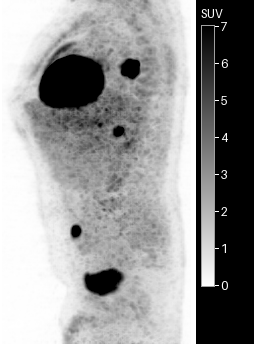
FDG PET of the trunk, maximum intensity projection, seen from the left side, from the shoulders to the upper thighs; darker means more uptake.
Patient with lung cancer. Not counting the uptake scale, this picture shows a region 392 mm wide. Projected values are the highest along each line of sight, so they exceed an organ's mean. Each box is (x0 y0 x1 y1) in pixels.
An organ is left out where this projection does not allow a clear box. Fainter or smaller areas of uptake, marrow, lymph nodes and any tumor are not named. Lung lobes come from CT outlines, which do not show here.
[{"structure": "heart", "location": "(37 41 125 108)", "uptake": "peak above the display maximum of SUV 7"}, {"structure": "liver", "location": "(23 84 147 192)", "uptake": "around SUV 3.3 as projected"}, {"structure": "bladder", "location": "(81 266 125 297)", "uptake": "peak above the display maximum of SUV 7"}, {"structure": "kidney region", "location": "(103 129 144 191)", "uptake": "peak above the display maximum of SUV 7"}]
Focal uptake at the level of the chest, at (117 56 141 81): peak above the display maximum of SUV 7. Focal uptake at the level of the abdomen, at (122 131 127 137): SUV up to 6.0 here.
Further areas of uptake project over the abdomen or pelvis at (70 223 82 239); peak above the display maximum of SUV 7.